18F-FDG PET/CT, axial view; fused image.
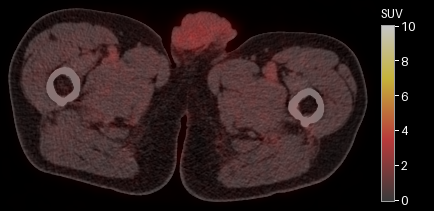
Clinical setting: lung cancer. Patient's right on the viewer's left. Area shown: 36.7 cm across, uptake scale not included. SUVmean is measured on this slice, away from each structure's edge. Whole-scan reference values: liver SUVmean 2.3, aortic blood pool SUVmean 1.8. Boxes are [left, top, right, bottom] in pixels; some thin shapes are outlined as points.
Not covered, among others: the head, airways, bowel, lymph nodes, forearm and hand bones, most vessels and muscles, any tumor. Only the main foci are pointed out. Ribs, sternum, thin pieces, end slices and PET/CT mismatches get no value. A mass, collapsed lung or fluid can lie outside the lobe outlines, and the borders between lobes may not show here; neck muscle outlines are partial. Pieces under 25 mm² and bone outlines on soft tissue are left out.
Upper thighs.
Anatomy and uptake:
- Left gluteus maximus: [223, 134, 313, 186]; SUVmean 0.7
- Right gluteus maximus: [43, 117, 133, 175]; SUVmean 0.6
- Left femur: [288, 88, 323, 126]; SUVmean 0.6
- Right femur: [46, 67, 79, 105]; SUVmean 0.6